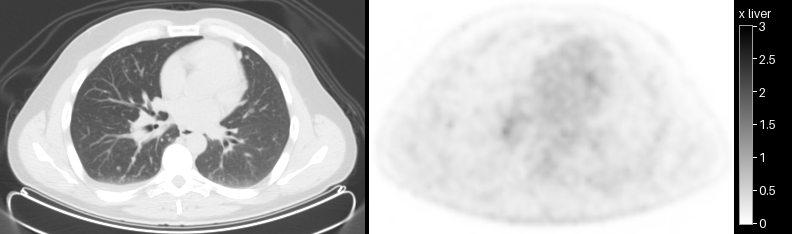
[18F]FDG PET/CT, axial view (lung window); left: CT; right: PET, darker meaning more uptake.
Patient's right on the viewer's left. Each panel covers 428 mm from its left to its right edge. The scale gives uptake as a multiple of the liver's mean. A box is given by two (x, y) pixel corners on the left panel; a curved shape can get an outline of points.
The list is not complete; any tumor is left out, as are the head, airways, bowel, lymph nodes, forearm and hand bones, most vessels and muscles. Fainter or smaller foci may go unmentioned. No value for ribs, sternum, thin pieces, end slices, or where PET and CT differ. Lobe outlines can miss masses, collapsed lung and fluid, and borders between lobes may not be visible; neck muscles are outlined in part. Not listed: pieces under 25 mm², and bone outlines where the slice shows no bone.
Thoracic level.
Structures:
Left lower lobe: (195, 122)-(289, 188); mean uptake 0.4 times the liver's
Right lower lobe: (70, 108)-(179, 189) and (159, 112)-(166, 120); mean uptake 0.3 times the liver's
Right middle lobe: (74, 36)-(202, 119); mean uptake 0.2 times the liver's
Left upper lobe: (221, 43)-(289, 128); mean uptake 0.2 times the liver's
Right upper lobe: (106, 40)-(153, 62)
Myocardium: (215, 79)-(233, 99)
Left atrium: (172, 97)-(217, 126); mean uptake 0.7 times the liver's
Right atrium: (161, 60)-(185, 96); mean uptake 0.6 times the liver's
Right ventricle: (186, 43)-(236, 78); mean uptake 0.6 times the liver's
Aorta: (186, 134)-(206, 153) and (188, 76)-(206, 94); mean uptake 0.7 times the liver's
Left deep back muscles: (183, 194)-(217, 212); mean uptake 0.2 times the liver's
Right deep back muscles: (136, 194)-(174, 213); mean uptake 0.2 times the liver's
Left scapula: outline (323, 147) (326, 147) (326, 152) (319, 162) (311, 163) (284, 183) (278, 183) (288, 174) (303, 168) (313, 155)
Right scapula: outline (34, 143) (38, 144) (53, 163) (59, 169) (65, 171) (75, 182) (69, 181) (49, 161) (40, 159) (34, 149)
Sternum: (167, 25)-(199, 36)
Vertebrae (parts of two levels): (149, 145)-(208, 196) and (177, 202)-(180, 213)
Right ribs: (102, 38)-(127, 57) and (72, 71)-(85, 92) and (62, 105)-(70, 128) and (68, 148)-(81, 179) and outline (162, 172) (164, 178) (159, 183) (154, 183) (127, 199) (118, 201) (100, 197) (100, 191) (118, 194) (140, 188)
Left ribs: (238, 37)-(260, 53) and (280, 78)-(291, 103) and (290, 118)-(298, 140) and (271, 155)-(287, 182) and outline (193, 170) (222, 187) (253, 190) (256, 193) (244, 198) (221, 194) (213, 187) (209, 188) (197, 180) (192, 174)